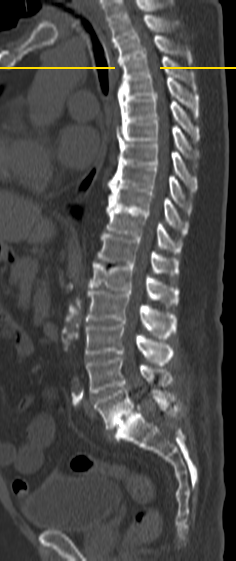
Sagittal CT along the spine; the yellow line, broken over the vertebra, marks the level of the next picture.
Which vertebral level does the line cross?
The line crosses the T4 vertebral body.
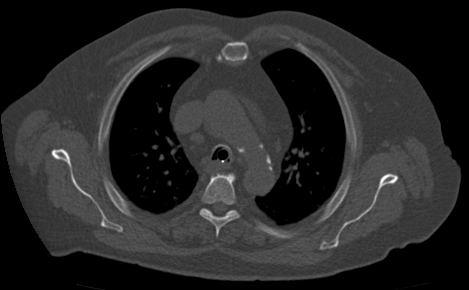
CT, axial slice, bone window.
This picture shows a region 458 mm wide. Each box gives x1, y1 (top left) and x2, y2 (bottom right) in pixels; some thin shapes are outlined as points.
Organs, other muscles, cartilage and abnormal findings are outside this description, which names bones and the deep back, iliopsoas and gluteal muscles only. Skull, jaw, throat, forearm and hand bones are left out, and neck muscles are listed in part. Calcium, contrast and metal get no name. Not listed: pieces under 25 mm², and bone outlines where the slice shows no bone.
[{"structure": "T4 vertebra", "location": "x1=203 y1=174 x2=234 y2=203 and outline 200,211 210,212 215,217 223,217 226,214 237,212 239,217 224,223 217,234 214,224 201,216"}, {"structure": "left 3rd rib", "location": "outline 297,44 322,61 339,84 350,110 356,137 354,156 346,133 345,117 328,77"}, {"structure": "left 4th rib", "location": "outline 348,178 347,191 342,200 330,216 317,222 323,216 329,201"}, {"structure": "left 5th rib", "location": "x1=256 y1=221 x2=287 y2=236"}, {"structure": "right 3rd rib", "location": "outline 164,47 168,48 144,65 126,84 111,115 102,148 98,149 104,110 118,84 141,61"}, {"structure": "right 4th rib", "location": "outline 106,180 125,201 126,208 133,216 123,213 115,205 104,185"}, {"structure": "sternum", "location": "x1=222 y1=41 x2=248 y2=61"}, {"structure": "left scapula", "location": "outline 388,173 396,175 396,181 384,185 372,207 342,229 337,245 321,248 322,242 332,240 344,223 369,207 381,177"}, {"structure": "right scapula", "location": "outline 54,149 67,152 77,184 92,197 110,221 122,227 121,231 101,225 98,208 74,185 68,165 53,157 51,152"}, {"structure": "left deep back muscles", "location": "x1=223 y1=223 x2=262 y2=246"}, {"structure": "right deep back muscles", "location": "x1=174 y1=220 x2=213 y2=245"}]